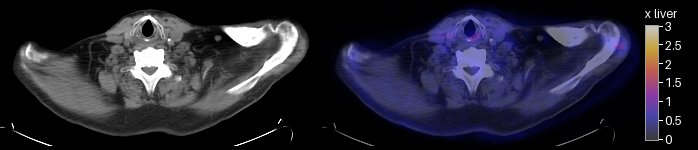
FDG PET/CT, axial view; CT on the left, PET fused with CT on the right.
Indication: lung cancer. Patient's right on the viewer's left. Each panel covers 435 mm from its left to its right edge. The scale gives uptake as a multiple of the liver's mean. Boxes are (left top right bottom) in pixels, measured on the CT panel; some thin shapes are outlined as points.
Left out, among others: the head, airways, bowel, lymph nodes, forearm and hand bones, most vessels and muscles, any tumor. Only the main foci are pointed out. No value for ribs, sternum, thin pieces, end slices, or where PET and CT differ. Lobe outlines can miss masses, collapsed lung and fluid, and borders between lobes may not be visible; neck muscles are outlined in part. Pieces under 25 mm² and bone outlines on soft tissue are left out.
The slice passes through the lower neck.
On this slice:
Right thyroid lobe: (125 31 130 39)
Left deep back muscles (part): (157 79 180 102); mean uptake 0.3 times the liver's
Right deep back muscles (part): (120 78 142 101); mean uptake 0.3 times the liver's
Left clavicle: (224 27 266 45); mean uptake 0.2 times the liver's
Right clavicle: (26 46 33 56)
Left scapula: outline 280,25 291,26 296,31 295,43 288,54 264,72 249,88 238,93 229,92 262,67 275,42 275,30; mean uptake 0.4 times the liver's
Vertebrae (parts of three levels): (135 48 161 54) and outline 160,51 163,53 162,63 173,64 176,68 170,68 169,75 160,77 152,92 149,93 142,80 135,77 129,70 121,71 124,67 136,64 135,54 148,55 and (176 76 180 80); mean uptake 0.4 times the liver's